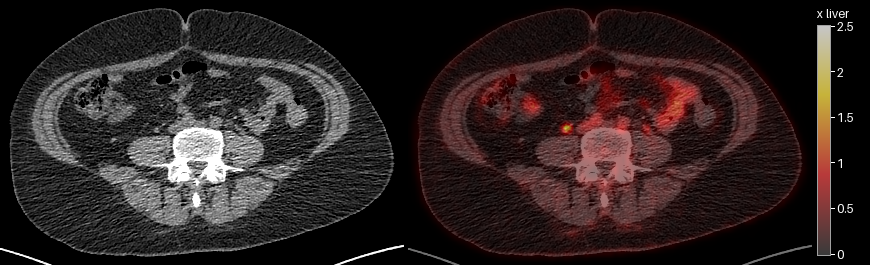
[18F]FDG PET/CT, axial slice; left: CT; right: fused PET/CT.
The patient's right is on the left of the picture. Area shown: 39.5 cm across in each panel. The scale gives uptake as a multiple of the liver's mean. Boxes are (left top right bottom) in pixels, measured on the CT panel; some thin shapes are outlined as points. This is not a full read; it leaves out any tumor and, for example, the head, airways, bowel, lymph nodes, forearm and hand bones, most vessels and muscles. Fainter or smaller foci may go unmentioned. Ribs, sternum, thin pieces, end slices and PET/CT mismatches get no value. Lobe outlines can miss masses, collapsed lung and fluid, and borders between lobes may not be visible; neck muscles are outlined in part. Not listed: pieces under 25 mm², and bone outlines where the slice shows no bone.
Abdomen.
[{"structure": "left common iliac artery", "location": "(209 116 222 127)"}, {"structure": "right common iliac artery", "location": "(181 113 194 123)"}, {"structure": "left common iliac vein", "location": "(188 121 205 126)"}, {"structure": "right common iliac vein", "location": "(169 121 184 132)"}, {"structure": "left deep back muscles", "location": "(205 177 270 221)", "uptake": "mean uptake 0.2 times the liver's"}, {"structure": "right deep back muscles", "location": "(125 179 190 223)", "uptake": "mean uptake 0.2 times the liver's"}, {"structure": "left psoas", "location": "(225 131 260 164)", "uptake": "mean uptake 0.3 times the liver's"}, {"structure": "right psoas", "location": "(131 136 170 166)", "uptake": "mean uptake 0.2 times the liver's"}, {"structure": "vertebrae (parts of two levels)", "location": "(158 128 234 181) and (177 173 188 181) and (206 174 216 181) and (192 193 199 206)", "uptake": "mean uptake 0.4 times the liver's"}]